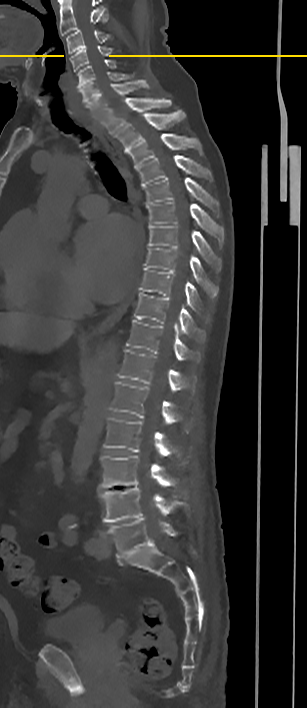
The yellow line on this side view shows where the following axial slice lies.
The slice is at C4.
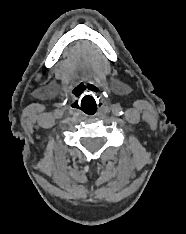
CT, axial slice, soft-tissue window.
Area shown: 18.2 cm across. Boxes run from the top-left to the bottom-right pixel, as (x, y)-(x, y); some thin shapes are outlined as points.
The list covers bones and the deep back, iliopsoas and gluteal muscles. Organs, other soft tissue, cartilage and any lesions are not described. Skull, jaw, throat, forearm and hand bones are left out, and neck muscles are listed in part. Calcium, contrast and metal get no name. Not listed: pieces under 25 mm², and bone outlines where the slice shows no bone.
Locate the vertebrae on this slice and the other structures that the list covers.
The C4 vertebra is at (63, 121)-(122, 162).